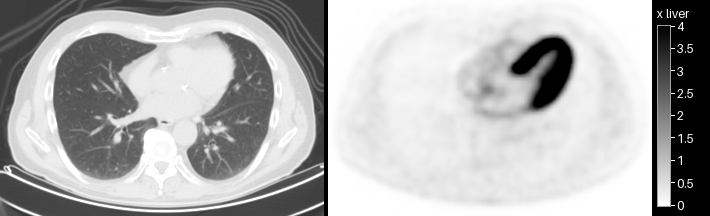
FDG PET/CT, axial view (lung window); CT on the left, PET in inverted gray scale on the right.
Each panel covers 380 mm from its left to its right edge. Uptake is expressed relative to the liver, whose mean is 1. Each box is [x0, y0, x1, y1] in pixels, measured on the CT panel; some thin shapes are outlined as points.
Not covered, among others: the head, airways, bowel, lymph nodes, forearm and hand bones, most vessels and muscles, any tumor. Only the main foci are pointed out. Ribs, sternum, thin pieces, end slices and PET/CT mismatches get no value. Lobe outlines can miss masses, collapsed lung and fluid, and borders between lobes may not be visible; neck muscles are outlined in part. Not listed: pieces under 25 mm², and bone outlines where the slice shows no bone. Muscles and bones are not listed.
The slice passes through the chest.
Left lower lobe, [187, 102, 271, 181], mean uptake 0.3 times the liver's. Right lower lobe, [55, 100, 156, 179], mean uptake 0.3 times the liver's. Right middle lobe, [53, 33, 155, 110], mean uptake 0.2 times the liver's. Left upper lobe, [212, 32, 274, 111], mean uptake 0.3 times the liver's. Myocardium [183, 49, 232, 102]: peak above 4 times the liver's mean, the top of the scale. The left atrium is at [144, 90, 198, 118], mean uptake 0.8 times the liver's. The right atrium is at [128, 60, 151, 96], mean uptake 0.7 times the liver's. The left ventricle is at [183, 62, 219, 95]. The right ventricle is at [152, 46, 205, 72], mean uptake 1.4 times the liver's. Aorta [173, 120, 196, 145] and [153, 71, 172, 91]: mean uptake 0.8 times the liver's.